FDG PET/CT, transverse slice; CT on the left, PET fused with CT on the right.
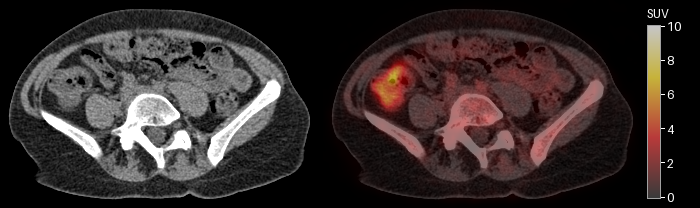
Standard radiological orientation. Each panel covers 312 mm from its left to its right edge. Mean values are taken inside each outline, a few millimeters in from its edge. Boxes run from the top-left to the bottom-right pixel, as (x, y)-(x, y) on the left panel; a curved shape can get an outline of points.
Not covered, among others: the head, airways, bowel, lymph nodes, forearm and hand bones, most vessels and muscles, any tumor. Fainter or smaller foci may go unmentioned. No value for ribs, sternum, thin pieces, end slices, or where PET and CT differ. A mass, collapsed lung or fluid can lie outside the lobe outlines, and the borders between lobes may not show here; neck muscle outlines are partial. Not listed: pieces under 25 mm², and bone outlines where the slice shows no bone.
Level of the iliac crests.
Left iliac artery: (153, 80)-(166, 88). Right common iliac artery: (123, 74)-(135, 85). Left iliac vein at (133, 85)-(164, 95). Right common iliac vein at (119, 86)-(132, 104). The left deep back muscles are at (168, 153)-(206, 179), SUVmean 0.8. The right deep back muscles are at (103, 149)-(153, 181), SUVmean 0.4. The left gluteus medius is at outline (268, 105) (273, 106) (269, 122) (249, 141) (230, 150) (228, 146) (234, 134), SUVmean 0.7. Left psoas, (170, 82)-(206, 115), SUVmean 0.8. Left iliacus: (219, 111)-(238, 127). Right psoas, (85, 96)-(119, 125), SUVmean 0.8. Left ilium outline (271, 79) (279, 83) (278, 96) (236, 129) (221, 159) (215, 165) (211, 164) (208, 158) (211, 139) (243, 113): SUVmean 1.8. The right ilium is at outline (40, 109) (92, 137) (101, 149) (98, 158) (88, 153) (72, 136) (46, 121), SUVmean 1.5. The sacrum is at (180, 131)-(189, 139). The vertebra is at (111, 94)-(179, 167) and (170, 137)-(186, 148), SUVmean 2.0.
There is also increased uptake at (52, 65)-(78, 105) (peak SUV 7.0 in this picture), outside the named organs.